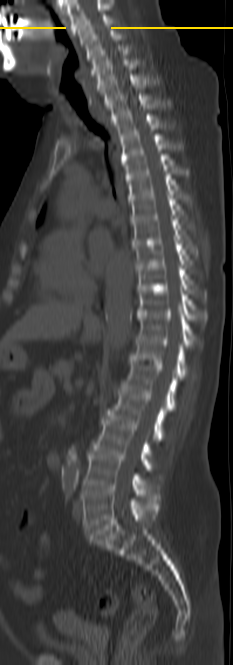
The yellow line on this side view shows where the following axial slice lies.
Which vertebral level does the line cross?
The line runs through the body of C3.
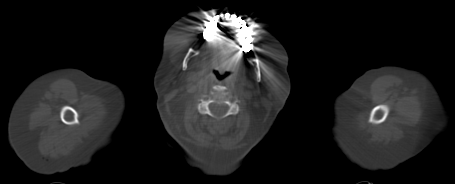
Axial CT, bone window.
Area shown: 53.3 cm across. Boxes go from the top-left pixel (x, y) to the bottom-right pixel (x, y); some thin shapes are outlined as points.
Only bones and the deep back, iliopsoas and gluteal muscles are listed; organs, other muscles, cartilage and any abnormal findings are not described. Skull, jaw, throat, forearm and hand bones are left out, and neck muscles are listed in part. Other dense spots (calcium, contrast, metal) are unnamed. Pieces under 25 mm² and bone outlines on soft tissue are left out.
| Structure | Location |
|---|---|
| part of C2 | (213, 86) to (225, 91) |
| C3 vertebra | (198, 91) to (239, 117) |
| left humerus | (369, 104) to (389, 124) |
| right humerus | (60, 106) to (78, 125) |